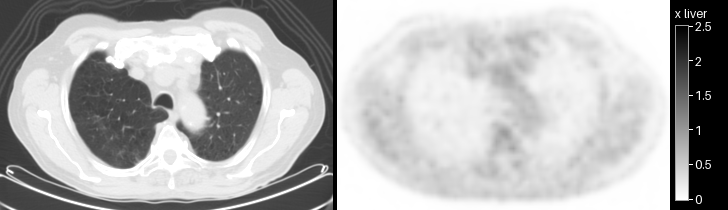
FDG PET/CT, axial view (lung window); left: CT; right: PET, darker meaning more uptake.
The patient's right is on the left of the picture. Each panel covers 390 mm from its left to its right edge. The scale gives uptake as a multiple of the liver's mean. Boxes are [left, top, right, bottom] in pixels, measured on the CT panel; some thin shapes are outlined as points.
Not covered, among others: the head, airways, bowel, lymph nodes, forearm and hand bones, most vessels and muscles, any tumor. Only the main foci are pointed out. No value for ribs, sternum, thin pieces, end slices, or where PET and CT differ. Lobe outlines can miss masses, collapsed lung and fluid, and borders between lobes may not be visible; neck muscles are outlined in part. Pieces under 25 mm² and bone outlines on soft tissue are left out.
Thoracic level.
Outlined structures:
Left upper lobe: [177, 48, 262, 161]; mean uptake 0.2 times the liver's
Right upper lobe: [68, 50, 167, 168]; mean uptake 0.2 times the liver's
Aorta: [187, 102, 200, 121]
Left deep back muscles: [176, 169, 201, 185]; mean uptake 0.4 times the liver's
Right deep back muscles: [142, 171, 167, 186]; mean uptake 0.5 times the liver's
Left clavicle: [184, 53, 192, 61]
Left scapula: outline 284,109 292,109 294,112 282,119 277,140 254,159 251,166 252,173 228,176 243,169 261,150 274,141 278,133 280,113
Right scapula: outline 39,110 49,113 51,131 67,155 87,176 99,177 99,180 89,180 79,175 76,165 59,148 50,135 49,122 45,117 38,114
Sternum: [131, 36, 192, 55]
Vertebrae (parts of two levels): [156, 126, 181, 150] and outline 175,149 179,149 184,158 198,165 199,170 190,167 157,168 145,176 141,175 142,170 157,159 159,151 162,151 162,159 172,165 177,158 and [168, 170, 175, 187]; mean uptake 0.8 times the liver's
Right ribs: [96, 43, 106, 48] and [73, 54, 85, 68] and [114, 55, 122, 67] and [62, 90, 71, 129] and outline 154,149 156,149 155,157 134,175 111,175 94,164 95,162 112,169 130,169 144,161
Left ribs: [200, 39, 216, 60] and [228, 40, 238, 47] and [246, 49, 259, 63] and [263, 84, 269, 111] and outline 252,140 254,141 251,147 240,161 223,167 223,165 230,161 and [182, 142, 201, 161]